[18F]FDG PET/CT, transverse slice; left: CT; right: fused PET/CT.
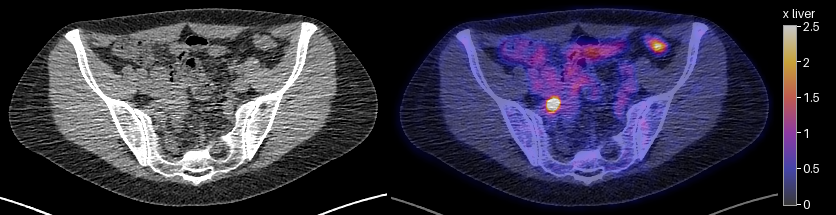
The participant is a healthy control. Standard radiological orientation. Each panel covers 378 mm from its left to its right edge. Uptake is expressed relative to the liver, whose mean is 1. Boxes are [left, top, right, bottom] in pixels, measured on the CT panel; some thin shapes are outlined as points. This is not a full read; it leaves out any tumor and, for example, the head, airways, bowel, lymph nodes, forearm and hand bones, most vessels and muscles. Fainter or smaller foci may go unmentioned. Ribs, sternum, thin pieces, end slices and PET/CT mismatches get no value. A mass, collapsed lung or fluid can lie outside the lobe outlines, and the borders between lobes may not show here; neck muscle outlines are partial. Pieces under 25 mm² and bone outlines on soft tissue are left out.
Pelvic level.
Outlined structures:
- Left iliac artery: [235, 65, 240, 74]
- Right iliac artery: [137, 68, 146, 77]
- Left iliac vein: [233, 76, 248, 92]
- Right iliac vein: [138, 78, 151, 92]
- Left gluteus maximus: outline 321,108 325,108 326,117 317,131 273,161 257,166 258,158 270,139 300,124; mean uptake 0.2 times the liver's
- Right gluteus maximus: outline 56,113 69,116 119,145 127,155 154,173 156,180 124,171 73,140 61,129; mean uptake 0.2 times the liver's
- Left gluteus medius: [275, 42, 333, 127]; mean uptake 0.3 times the liver's
- Right gluteus medius: outline 55,52 62,53 66,69 79,91 112,122 116,128 114,134 106,134 53,106 49,92 49,61; mean uptake 0.2 times the liver's
- Left gluteus minimus: outline 314,36 317,38 317,49 313,64 309,68 308,74 298,81 306,64 310,39
- Right gluteus minimus: outline 66,45 72,48 75,66 97,100 76,86 64,57
- Left iliopsoas: [240, 33, 299, 92]; mean uptake 0.3 times the liver's
- Right iliopsoas: [87, 52, 137, 98]; mean uptake 0.3 times the liver's
- Left ilium: outline 303,22 316,25 316,31 309,36 302,69 283,93 268,132 249,158 246,128 252,111 250,102 274,92 289,78 297,63; mean uptake 0.5 times the liver's
- Right ilium: outline 72,30 79,30 89,71 97,84 107,95 136,110 145,136 145,160 140,161 133,154 121,137 106,102 84,78 75,48 66,38 66,33; mean uptake 0.5 times the liver's
- Sacrum: outline 247,102 251,111 243,130 246,157 236,168 215,172 211,177 193,183 179,174 161,174 147,163 146,133 140,113 145,113 151,121 152,132 157,138 157,152 164,161 176,164 186,152 205,150 207,145 211,145 209,157 223,161 230,154 229,144 223,136 232,131 237,121 235,113; mean uptake 0.5 times the liver's
Further areas of uptake in the abdomen or pelvis: [156, 97, 168, 110]; peak above 2.5 times the liver's mean, the top of the scale.